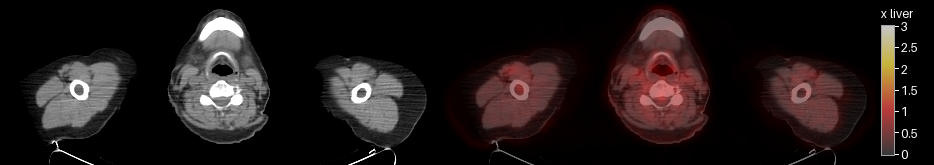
[18F]FDG PET/CT, axial view; CT on the left, PET fused with CT on the right.
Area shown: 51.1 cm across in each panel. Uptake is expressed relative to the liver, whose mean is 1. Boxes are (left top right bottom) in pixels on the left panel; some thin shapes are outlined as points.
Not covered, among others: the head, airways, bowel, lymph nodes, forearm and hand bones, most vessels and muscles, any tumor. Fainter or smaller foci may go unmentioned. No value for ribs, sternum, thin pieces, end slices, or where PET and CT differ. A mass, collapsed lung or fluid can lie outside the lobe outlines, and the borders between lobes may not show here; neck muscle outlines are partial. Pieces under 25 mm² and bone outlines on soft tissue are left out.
Level of the middle cervical spine.
Structures:
- Left humerus: (352 83 370 102); mean uptake 0.4 times the liver's
- Right humerus: (70 80 88 99); mean uptake 0.6 times the liver's
- Cervical vertebrae (parts of two levels): (210 81 240 96) and (201 95 212 103) and (230 96 241 104); mean uptake 0.8 times the liver's